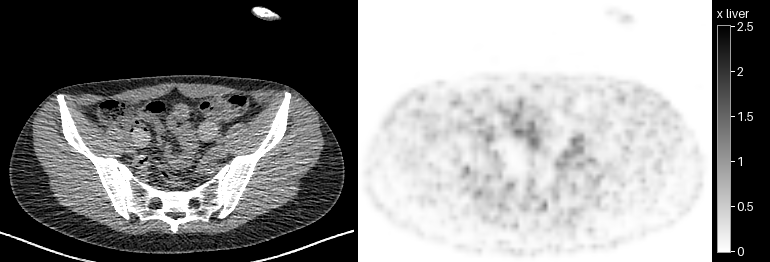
FDG PET/CT, axial slice; CT on the left, PET in inverted gray scale on the right.
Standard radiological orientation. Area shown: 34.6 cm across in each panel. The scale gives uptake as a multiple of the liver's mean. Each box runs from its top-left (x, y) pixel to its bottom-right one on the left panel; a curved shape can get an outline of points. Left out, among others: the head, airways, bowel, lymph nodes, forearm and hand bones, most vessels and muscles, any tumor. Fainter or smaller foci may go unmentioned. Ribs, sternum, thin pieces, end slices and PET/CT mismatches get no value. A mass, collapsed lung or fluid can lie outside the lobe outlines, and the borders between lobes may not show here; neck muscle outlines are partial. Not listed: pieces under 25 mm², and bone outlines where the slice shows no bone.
Pelvis.
On this slice:
- Left iliac artery: (218, 137) to (224, 143)
- Left iliac vein: (214, 144) to (227, 157)
- Right iliac vein: (125, 141) to (134, 152)
- Left paraspinal muscles: (185, 223) to (204, 233)
- Right paraspinal muscles: (143, 220) to (170, 233)
- Left gluteus maximus: outline (291, 181) (297, 181) (297, 189) (290, 199) (233, 228) (218, 228) (245, 201); about 0.2 x liver
- Right gluteus maximus: outline (51, 178) (110, 207) (133, 224) (136, 231) (121, 231) (63, 202) (49, 185); about 0.2 x liver
- Left gluteus medius: outline (305, 110) (313, 113) (319, 133) (319, 149) (313, 162) (302, 171) (249, 193) (258, 173) (297, 139); about 0.2 x liver
- Right gluteus medius: outline (37, 120) (43, 121) (51, 142) (66, 157) (99, 181) (104, 196) (86, 193) (44, 169) (34, 148); about 0.2 x liver
- Left gluteus minimus: outline (292, 103) (304, 109) (296, 139) (282, 151) (266, 157) (266, 153) (285, 134) (288, 109); about 0.3 x liver
- Right gluteus minimus: outline (52, 106) (56, 106) (62, 136) (90, 166) (78, 162) (52, 142) (48, 128); about 0.2 x liver
- Left iliopsoas muscle: (223, 97) to (281, 154); about 0.2 x liver
- Right iliopsoas muscle: (72, 110) to (127, 156); about 0.3 x liver
- Left iliac bone: outline (286, 93) (290, 93) (290, 99) (284, 134) (254, 164) (234, 208) (220, 217) (223, 209) (221, 183) (226, 167) (235, 157) (250, 153) (262, 142) (282, 109); about 0.4 x liver
- Right iliac bone: outline (58, 95) (62, 95) (85, 143) (101, 157) (114, 158) (120, 164) (117, 169) (127, 186) (125, 206) (128, 217) (115, 209) (94, 163) (64, 136); about 0.5 x liver
- Sacrum: (120, 166) to (225, 231); about 0.4 x liver